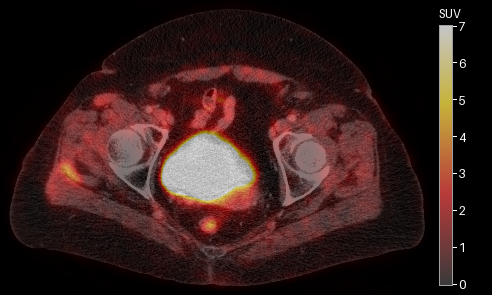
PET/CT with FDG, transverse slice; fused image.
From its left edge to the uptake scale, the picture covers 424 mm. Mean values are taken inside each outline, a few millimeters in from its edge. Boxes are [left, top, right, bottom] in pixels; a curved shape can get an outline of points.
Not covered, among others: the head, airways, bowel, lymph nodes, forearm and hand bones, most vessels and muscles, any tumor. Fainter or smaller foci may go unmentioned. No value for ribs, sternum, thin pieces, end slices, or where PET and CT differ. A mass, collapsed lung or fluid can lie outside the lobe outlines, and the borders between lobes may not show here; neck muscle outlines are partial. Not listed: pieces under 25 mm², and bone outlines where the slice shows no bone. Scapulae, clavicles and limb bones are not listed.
The slice passes through the pelvis.
[{"structure": "left iliac or femoral artery", "location": "[288, 114, 296, 121]"}, {"structure": "right iliac or femoral artery", "location": "[145, 106, 151, 111]"}, {"structure": "left iliac or femoral vein", "location": "[275, 118, 288, 130]"}, {"structure": "right iliac or femoral vein", "location": "[152, 109, 165, 121]"}, {"structure": "left gluteus maximus", "location": "outline 369,189 375,189 379,199 378,211 370,218 323,231 265,258 246,256 246,251 266,235 308,215 355,199", "uptake": "mean SUV 0.9"}, {"structure": "right gluteus maximus", "location": "outline 57,177 112,202 144,212 178,235 181,245 178,250 171,250 104,214 55,202 49,191", "uptake": "mean SUV 0.9"}, {"structure": "left gluteus medius", "location": "[337, 142, 371, 198]", "uptake": "mean SUV 1.4"}, {"structure": "right gluteus medius", "location": "[58, 129, 85, 181]", "uptake": "mean SUV 2.1"}, {"structure": "left gluteus minimus", "location": "[326, 137, 353, 188]", "uptake": "mean SUV 1.2"}, {"structure": "right gluteus minimus", "location": "[78, 143, 107, 176]"}, {"structure": "left iliopsoas muscle", "location": "[294, 108, 336, 131]", "uptake": "mean SUV 1.1"}, {"structure": "right iliopsoas muscle", "location": "[109, 98, 144, 121]", "uptake": "mean SUV 1.2"}, {"structure": "left pelvic bone", "location": "[272, 131, 328, 205]", "uptake": "mean SUV 0.7"}, {"structure": "right pelvic bone", "location": "[112, 123, 167, 199]", "uptake": "mean SUV 0.6"}, {"structure": "coccyx or lowest sacrum", "location": "[203, 246, 224, 258]"}]
There is also increased uptake at [161, 132, 255, 202] (peak above the display maximum of SUV 7).